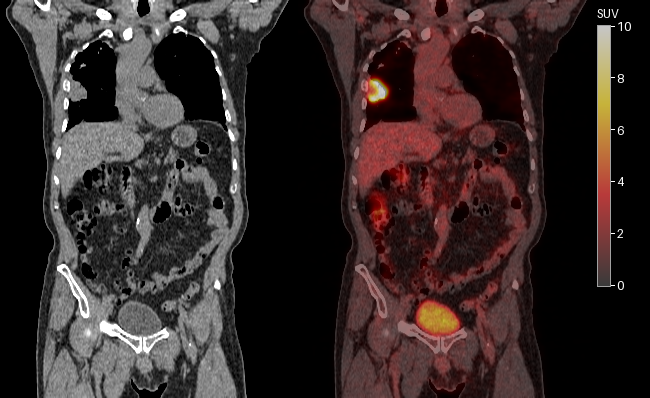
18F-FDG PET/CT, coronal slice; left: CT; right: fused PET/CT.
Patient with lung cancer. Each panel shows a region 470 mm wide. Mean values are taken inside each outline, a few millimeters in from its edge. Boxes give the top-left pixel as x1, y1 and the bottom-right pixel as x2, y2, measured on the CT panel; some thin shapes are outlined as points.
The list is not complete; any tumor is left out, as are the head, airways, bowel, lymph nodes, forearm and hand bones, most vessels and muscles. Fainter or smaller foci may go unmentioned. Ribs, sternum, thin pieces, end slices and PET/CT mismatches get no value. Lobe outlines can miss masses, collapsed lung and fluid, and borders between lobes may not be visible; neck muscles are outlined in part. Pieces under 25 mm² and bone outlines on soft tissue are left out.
The plane lies in the middle of the trunk.
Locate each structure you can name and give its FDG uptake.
Outlined structures:
Urinary bladder: x1=118 y1=304 x2=160 y2=335; peak SUV 6.9 in this picture
Liver: x1=59 y1=122 x2=143 y2=196; SUVmean about 2.3
Left lower lobe: x1=185 y1=101 x2=226 y2=129; SUVmean about 0.4
Right lower lobe: x1=66 y1=107 x2=116 y2=130; SUVmean about 0.4
Right middle lobe: x1=68 y1=75 x2=115 y2=115; SUVmean about 0.5
Left upper lobe: x1=154 y1=32 x2=221 y2=108; SUVmean about 0.4
Right upper lobe: x1=70 y1=41 x2=115 y2=76; SUVmean about 0.6
Pancreas: x1=166 y1=148 x2=177 y2=160; SUVmean about 1.5
Stomach: x1=170 y1=126 x2=196 y2=147; SUVmean about 1.3
Left thyroid lobe: x1=144 y1=6 x2=157 y2=23
Right thyroid lobe: x1=130 y1=8 x2=143 y2=23
Myocardium: outline 160,94 174,94 181,99 184,105 184,115 177,123 169,127 157,127 147,119 147,116 150,120 155,120 156,122 166,122 177,114 176,105 168,98 157,97; SUVmean about 1.5
Left atrium: x1=143 y1=98 x2=156 y2=115
Right atrium: x1=114 y1=92 x2=138 y2=121; SUVmean about 1.6
Left ventricle: x1=148 y1=98 x2=176 y2=121 and x1=145 y1=99 x2=148 y2=102; SUVmean about 1.8
Aorta: x1=117 y1=38 x2=151 y2=100 and x1=136 y1=203 x2=149 y2=241; SUVmean about 1.8
Left external iliac or femoral artery: x1=178 y1=306 x2=186 y2=320
Left femoral artery: x1=189 y1=338 x2=196 y2=352
Right common iliac artery: x1=136 y1=242 x2=144 y2=256
Right external iliac artery: x1=107 y1=293 x2=113 y2=301
Left external iliac or femoral vein: x1=177 y1=315 x2=187 y2=346
Right external iliac or femoral vein: x1=107 y1=302 x2=112 y2=313
Inferior vena cava: x1=121 y1=118 x2=137 y2=136 and x1=130 y1=208 x2=132 y2=217; SUVmean about 1.9
Portal and splenic vein: x1=164 y1=158 x2=167 y2=162
Pulmonary artery: x1=136 y1=66 x2=154 y2=85; SUVmean about 1.6
Right gluteus medius: x1=50 y1=283 x2=60 y2=316; SUVmean about 0.8
Right gluteus minimus: x1=60 y1=276 x2=73 y2=313; SUVmean about 0.9
Left iliopsoas: x1=186 y1=289 x2=210 y2=343; SUVmean about 0.8
Right iliopsoas: x1=77 y1=282 x2=105 y2=318 and x1=74 y1=340 x2=92 y2=358; SUVmean about 1.0
Left pubic bone: x1=143 y1=329 x2=167 y2=352; SUVmean about 1.5
Left ilium: x1=215 y1=280 x2=219 y2=288
Right hip bone: outline 103,319 112,325 115,323 131,336 140,338 141,350 136,352 130,344 122,341 118,335 108,335 101,331 98,325; SUVmean about 1.3
Right ilium: outline 61,263 64,263 69,268 72,279 83,293 88,304 88,316 82,316 80,313 79,302 70,288 70,283 57,269 57,265; SUVmean about 1.2
Left clavicle: x1=171 y1=9 x2=184 y2=22 and x1=156 y1=28 x2=157 y2=35; SUVmean about 0.8
Right clavicle: x1=97 y1=9 x2=110 y2=20 and x1=123 y1=28 x2=130 y2=38; SUVmean about 1.1
Right femur: x1=84 y1=329 x2=90 y2=337
Left humerus: x1=249 y1=0 x2=257 y2=1
Right humerus: x1=34 y1=0 x2=49 y2=12; SUVmean about 0.8
Right ribs: x1=98 y1=30 x2=111 y2=37 and x1=83 y1=43 x2=88 y2=48 and x1=70 y1=51 x2=76 y2=57 and x1=65 y1=64 x2=69 y2=70 and x1=63 y1=81 x2=69 y2=91 and x1=64 y1=98 x2=67 y2=108 and x1=62 y1=120 x2=66 y2=130 and x1=56 y1=146 x2=59 y2=157 and x1=54 y1=175 x2=57 y2=183
Left ribs: x1=174 y1=26 x2=186 y2=33 and x1=199 y1=38 x2=204 y2=44 and x1=211 y1=51 x2=215 y2=57 and x1=215 y1=66 x2=220 y2=74 and x1=222 y1=90 x2=225 y2=98 and x1=225 y1=111 x2=229 y2=121 and x1=229 y1=131 x2=233 y2=140 and x1=233 y1=158 x2=235 y2=168 and x1=230 y1=184 x2=235 y2=190
There is a focus of increased uptake in the right lung field, in or next to the right middle lobe (peak over SUV 10, where the scale ends), at x1=68 y1=77 x2=90 y2=104.
Further areas of uptake in the abdomen or pelvis: x1=76 y1=208 x2=86 y2=219; peak SUV 4.7 in this picture.